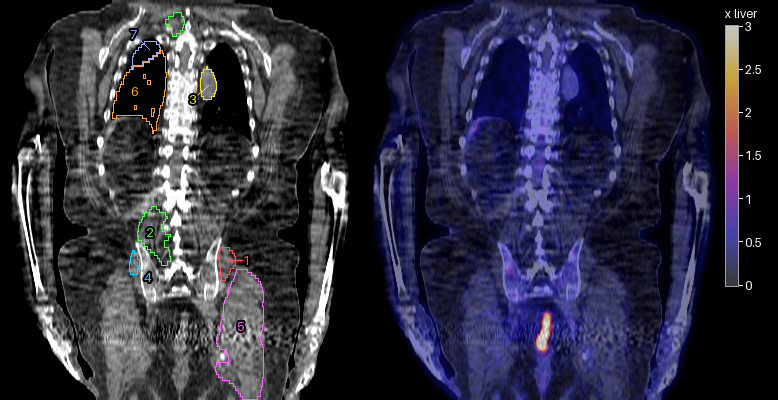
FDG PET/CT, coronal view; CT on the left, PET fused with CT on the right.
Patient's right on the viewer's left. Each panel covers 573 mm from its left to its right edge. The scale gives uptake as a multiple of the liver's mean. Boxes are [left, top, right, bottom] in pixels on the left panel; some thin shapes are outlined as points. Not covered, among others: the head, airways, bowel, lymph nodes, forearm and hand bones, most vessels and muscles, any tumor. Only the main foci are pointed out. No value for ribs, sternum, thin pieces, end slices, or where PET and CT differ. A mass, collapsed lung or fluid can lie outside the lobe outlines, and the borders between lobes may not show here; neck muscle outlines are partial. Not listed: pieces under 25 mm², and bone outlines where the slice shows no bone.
The plane lies in the back part of the trunk.
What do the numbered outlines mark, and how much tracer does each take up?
1: left gluteus medius, mean uptake 0.3 times the liver's
2: right deep back muscles, mean uptake 0.3 times the liver's
3: aorta, mean uptake 0.6 times the liver's
4: right gluteus medius
5: left gluteus maximus, mean uptake 0.3 times the liver's
6: right lower lobe, mean uptake 0.4 times the liver's
7: right upper lobe
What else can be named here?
Left lower lobe: [202, 44, 249, 136]; mean uptake 0.3 times the liver's
Left deep back muscles: [182, 197, 219, 252] and [192, 16, 209, 40]; mean uptake 0.3 times the liver's
Right gluteus maximus: [100, 269, 148, 399]; mean uptake 0.3 times the liver's
Left ilium: [201, 237, 220, 299]; mean uptake 0.6 times the liver's
Left ischium: [220, 353, 224, 358]
Right ilium: [135, 241, 156, 299]; mean uptake 0.7 times the liver's
Sacrum: outline 175,259 181,259 187,269 189,266 193,275 197,275 199,272 200,283 205,287 205,299 204,296 198,296 196,287 191,283 187,277 187,272 183,271 181,265 179,268 174,269 169,280 162,287 162,293 164,294 162,299 154,299 154,287 158,283 159,275 164,275 165,269 170,269 and [168, 284, 189, 296]; mean uptake 0.6 times the liver's
Left humerus: [321, 162, 329, 186]
Right humerus: [34, 134, 40, 152]
Left scapula: outline 233,22 240,31 249,34 250,37 254,37 260,49 269,56 269,74 267,74 264,65 263,53 260,52 257,44 253,40 247,40 246,36 239,36 234,30
Right scapula: outline 140,9 142,9 141,15 135,24 132,27 123,27 118,36 114,37 103,65 100,65 100,50 102,47 108,47 114,34 118,33 122,25 126,25 127,22 132,22 133,19 136,19
Vertebrae (parts of 16 levels): [186, 9, 189, 15] and [185, 22, 189, 33] and [167, 28, 171, 30] and [204, 31, 206, 36] and [177, 34, 195, 43] and [170, 41, 181, 49] and [190, 44, 201, 52] and [175, 56, 178, 68] and [188, 56, 193, 68] and [174, 72, 191, 74] and [171, 75, 192, 86] and [171, 84, 192, 99] and [169, 100, 192, 115] and [169, 116, 191, 130] and [168, 128, 191, 143] and [165, 147, 172, 158] and [183, 147, 188, 158] and [162, 166, 168, 177] and [181, 166, 196, 180] and [153, 181, 191, 208] and [163, 200, 166, 208] and [186, 200, 190, 211] and [170, 209, 180, 224] and [165, 225, 168, 230] and [173, 231, 179, 246] and [174, 247, 181, 255]; mean uptake 0.6 times the liver's
Right ribs: [127, 37, 138, 49] and [157, 37, 168, 43] and [167, 53, 173, 61] and [119, 56, 125, 65] and [168, 69, 172, 74] and [114, 72, 120, 80] and [110, 91, 114, 99] and [104, 109, 109, 121] and [164, 109, 167, 118] and [163, 128, 166, 133] and [97, 137, 101, 146] and [160, 147, 162, 155] and [99, 166, 103, 174] and [110, 191, 112, 196]
Left ribs: [221, 31, 238, 40] and [204, 44, 214, 46] and [236, 50, 246, 58] and [196, 56, 202, 61] and [242, 66, 248, 74] and [193, 69, 197, 77] and [245, 81, 250, 90] and [193, 84, 196, 90] and [247, 97, 251, 108] and [193, 100, 195, 105] and [193, 112, 196, 118] and [250, 119, 254, 130] and [253, 147, 258, 155] and [248, 172, 253, 180] and [233, 191, 238, 196]
Further areas of uptake in the abdomen or pelvis: [174, 312, 188, 349]; peak above 3 times the liver's mean, the top of the scale.